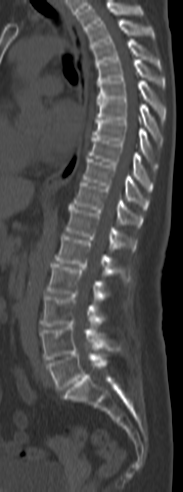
Sagittal CT following the curve of the spine, bone window.
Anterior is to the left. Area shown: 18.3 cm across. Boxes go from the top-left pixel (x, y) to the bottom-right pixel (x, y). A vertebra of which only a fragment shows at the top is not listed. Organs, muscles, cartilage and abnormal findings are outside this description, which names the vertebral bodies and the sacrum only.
T1 at (69, 0) to (83, 10) (cut by the top edge). T2: (78, 9) to (96, 27). T3: (87, 25) to (107, 44). T4: (94, 42) to (115, 62). T5 at (98, 61) to (121, 80). T6 at (100, 81) to (124, 98). T7 at (100, 102) to (126, 119). The T8 vertebra is at (97, 120) to (126, 140). T9: (92, 141) to (121, 162). The T10 vertebra is at (85, 162) to (113, 185). T11: (75, 186) to (106, 209). The T12 vertebra is at (68, 210) to (97, 236). L1: (58, 237) to (89, 264). L2: (50, 266) to (79, 293). L3 at (44, 297) to (72, 324). L4: (42, 328) to (74, 358). The L5 vertebra is at (50, 356) to (80, 386). The sacrum and coccyx are at (64, 372) to (142, 482).